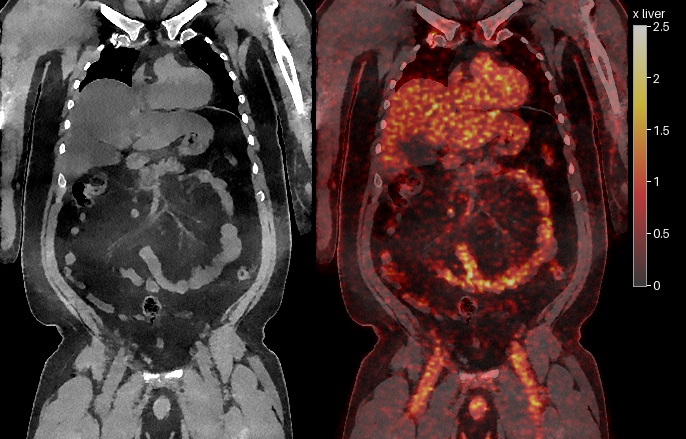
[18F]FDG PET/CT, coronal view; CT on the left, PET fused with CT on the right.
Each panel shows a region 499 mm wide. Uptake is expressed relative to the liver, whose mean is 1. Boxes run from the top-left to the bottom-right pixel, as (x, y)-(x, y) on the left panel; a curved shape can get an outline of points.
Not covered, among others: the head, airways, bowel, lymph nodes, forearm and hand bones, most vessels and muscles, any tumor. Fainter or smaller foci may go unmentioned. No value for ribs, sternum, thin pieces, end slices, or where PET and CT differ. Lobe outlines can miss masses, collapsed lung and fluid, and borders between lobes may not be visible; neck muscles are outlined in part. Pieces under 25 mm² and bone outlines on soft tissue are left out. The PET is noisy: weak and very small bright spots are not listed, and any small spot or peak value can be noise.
The plane lies in the front part of the trunk.
[{"structure": "gallbladder", "location": "(89, 143)-(118, 164)", "uptake": "about 0.2 x liver"}, {"structure": "liver", "location": "(75, 79)-(198, 175)", "uptake": "mean uptake on this slice 0.9 times the whole liver's mean"}, {"structure": "lower lobe of the left lung", "location": "(233, 110)-(240, 115)"}, {"structure": "middle lobe of the right lung", "location": "(79, 59)-(131, 89)", "uptake": "about 0.3 x liver"}, {"structure": "upper lobe of the left lung", "location": "outline (194, 36) (207, 41) (214, 52) (223, 59) (224, 68) (228, 71) (231, 79) (232, 89) (237, 95) (237, 109) (231, 110) (216, 105) (222, 99) (218, 86) (206, 70) (194, 63) (183, 45) (184, 41)", "uptake": "about 0.2 x liver"}, {"structure": "upper lobe of the right lung", "location": "(99, 45)-(137, 70)", "uptake": "about 0.3 x liver"}, {"structure": "pancreas", "location": "(140, 156)-(184, 188)", "uptake": "about 0.6 x liver"}, {"structure": "stomach with its contents", "location": "(180, 116)-(213, 153) and (138, 154)-(146, 162)", "uptake": "about 0.8 x liver"}, {"structure": "heart muscle", "location": "(169, 66)-(212, 108)", "uptake": "about 0.9 x liver"}, {"structure": "right atrium", "location": "(133, 69)-(146, 105)"}, {"structure": "left ventricle", "location": "(180, 71)-(206, 103)", "uptake": "about 1.1 x liver"}, {"structure": "right ventricle", "location": "(147, 58)-(181, 110)", "uptake": "about 1.0 x liver"}, {"structure": "left external iliac or femoral artery", "location": "(196, 341)-(211, 365)"}, {"structure": "right external iliac or femoral artery", "location": "outline (120, 349) (123, 349) (123, 354) (121, 355) (111, 380) (106, 382) (110, 366)"}, {"structure": "left external iliac or femoral vein", "location": "(196, 353)-(209, 377)", "uptake": "about 1.3 x liver"}, {"structure": "right femoral vein", "location": "(112, 359)-(126, 384)"}, {"structure": "portal or splenic vein", "location": "(135, 133)-(139, 135)"}, {"structure": "left iliopsoas muscle", "location": "(210, 325)-(234, 378)", "uptake": "about 0.2 x liver"}, {"structure": "right iliopsoas muscle", "location": "(99, 350)-(105, 375)"}, {"structure": "left pubic bone near the pubic tubercle", "location": "(165, 369)-(181, 378)"}, {"structure": "right pubic bone near the pubic tubercle", "location": "(143, 371)-(159, 379)"}, {"structure": "left clavicle", "location": "outline (197, 0) (207, 0) (207, 3) (179, 26) (173, 38) (168, 37) (168, 30) (163, 21) (181, 14) (182, 11) (189, 8)", "uptake": "about 0.4 x liver"}, {"structure": "right clavicle", "location": "outline (100, 3) (106, 4) (109, 8) (118, 11) (127, 18) (139, 21) (141, 25) (137, 31) (137, 37) (132, 39) (125, 29) (122, 29) (107, 18) (99, 8)", "uptake": "about 0.4 x liver"}, {"structure": "left humerus", "location": "outline (261, 0) (277, 0) (274, 18) (277, 29) (284, 39) (293, 61) (301, 98) (300, 112) (292, 98) (291, 90) (286, 82) (282, 68) (278, 63) (271, 34) (271, 24) (266, 18)", "uptake": "about 0.3 x liver"}, {"structure": "right humerus", "location": "(0, 101)-(4, 127)"}, {"structure": "right ribs", "location": "(110, 34)-(126, 47) and (97, 44)-(103, 49) and (84, 63)-(89, 68) and (74, 80)-(79, 88) and (68, 100)-(72, 108) and (65, 120)-(68, 129) and (60, 144)-(64, 153) and (58, 174)-(64, 185)"}, {"structure": "left ribs", "location": "(180, 29)-(196, 43) and (205, 38)-(211, 42) and (220, 54)-(226, 59) and (229, 71)-(234, 79) and (238, 95)-(243, 103) and (242, 115)-(246, 122) and (249, 135)-(252, 144) and (253, 164)-(257, 173) and (258, 191)-(263, 200)"}]
There is increased uptake outside the named organs at (151, 271)-(155, 279) and (149, 265)-(152, 267) (brightest of these: peak above the display maximum of 2.5 x liver).